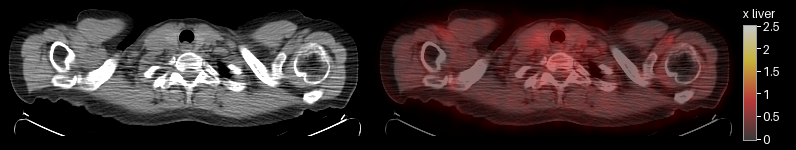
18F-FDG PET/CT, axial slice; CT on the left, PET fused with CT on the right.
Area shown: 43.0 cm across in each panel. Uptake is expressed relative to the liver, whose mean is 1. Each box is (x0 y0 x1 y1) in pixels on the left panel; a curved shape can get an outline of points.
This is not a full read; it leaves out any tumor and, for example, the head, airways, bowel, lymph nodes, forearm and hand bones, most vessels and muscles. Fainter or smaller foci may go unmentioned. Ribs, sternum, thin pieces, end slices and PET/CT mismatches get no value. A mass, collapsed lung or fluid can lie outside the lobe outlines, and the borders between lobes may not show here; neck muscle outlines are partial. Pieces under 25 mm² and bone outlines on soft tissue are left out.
Level of the thoracic inlet.
Structures:
Upper lobe of the left lung: (220 68 227 76)
Left lobe of the thyroid: (194 31 203 46)
Right lobe of the thyroid: (167 31 179 45)
Left paraspinal muscles: (194 86 216 107); about 0.3 x liver
Right paraspinal muscles: (161 86 183 105); about 0.3 x liver
Left clavicle: outline 244,51 251,54 281,82 273,86 260,79 244,57
Right clavicle: (77 61 113 88)
Left humerus: (293 44 329 84); about 0.1 x liver
Right humerus: (50 41 73 74); about 0.2 x liver
Left scapula: (271 56 285 80) and (304 89 322 101)
Right scapula: (53 73 76 87)
Vertebrae (parts of two levels): (176 53 201 70) and (196 70 216 86) and (161 73 181 88) and (174 78 199 95); about 0.7 x liver
Right ribs: (144 67 157 77) and (153 70 171 87)
Left ribs: (228 65 240 73) and (205 65 215 75) and (223 81 245 90)